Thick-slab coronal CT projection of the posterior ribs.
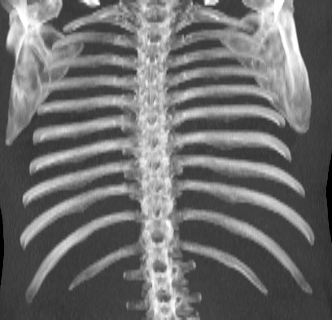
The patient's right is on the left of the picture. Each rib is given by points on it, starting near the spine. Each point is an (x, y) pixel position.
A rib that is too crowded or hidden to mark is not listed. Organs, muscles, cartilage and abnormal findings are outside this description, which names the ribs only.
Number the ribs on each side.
Right 1st rib: (127, 12) (107, 11)
Left 1st rib: (186, 11) (207, 10)
Right 2nd rib: (85, 20)
Left 2nd rib: (185, 22) (206, 19) (227, 23)
Right 3rd rib: (125, 41) (104, 38) (84, 36)
Left 3rd rib: (183, 40) (205, 34)
Right 4th rib: (123, 61) (103, 60) (82, 60)
Left 4th rib: (182, 59) (203, 54) (224, 51)
Right 5th rib: (122, 80) (102, 80) (81, 83)
Left 5th rib: (181, 76) (202, 71) (223, 70)
Right 6th rib: (123, 99) (102, 100) (81, 104)
Left 6th rib: (181, 95) (202, 91) (222, 90)
Right 7th rib: (124, 119) (103, 123) (82, 129)
Left 7th rib: (182, 116) (202, 113) (223, 112)
Right 8th rib: (124, 144) (104, 146) (83, 152)
Left 8th rib: (183, 139) (203, 137) (224, 139)
Right 9th rib: (125, 165) (105, 169) (85, 177)
Left 9th rib: (183, 160) (204, 160) (226, 166)
Right 10th rib: (127, 188) (107, 190) (86, 198)
Left 10th rib: (185, 184) (206, 186) (228, 193)
Right 11th rib: (129, 214) (109, 219) (88, 228)
Left 11th rib: (188, 213) (208, 215) (230, 223)
Right 12th rib: (131, 250) (110, 257) (92, 270)
Left 12th rib: (189, 245) (210, 251) (232, 260)